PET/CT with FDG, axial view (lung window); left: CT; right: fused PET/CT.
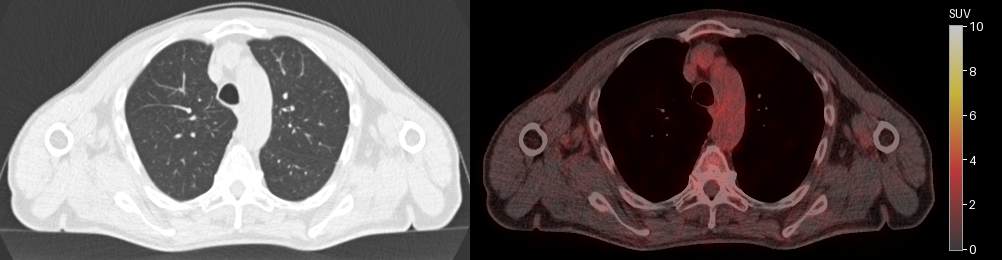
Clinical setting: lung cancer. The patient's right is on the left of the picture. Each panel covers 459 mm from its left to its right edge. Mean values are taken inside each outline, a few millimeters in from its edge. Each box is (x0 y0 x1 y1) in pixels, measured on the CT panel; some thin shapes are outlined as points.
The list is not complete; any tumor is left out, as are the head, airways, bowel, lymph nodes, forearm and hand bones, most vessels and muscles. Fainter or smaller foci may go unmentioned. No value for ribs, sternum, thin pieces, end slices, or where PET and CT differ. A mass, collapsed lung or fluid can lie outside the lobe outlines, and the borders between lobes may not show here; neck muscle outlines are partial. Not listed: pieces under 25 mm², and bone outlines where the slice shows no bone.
Chest.
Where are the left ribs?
At (305 40 325 60) and (340 73 353 92) and (351 105 359 126) and (340 139 351 164) and (253 174 281 205) and outline 329,185 333,185 333,189 327,198 316,206 297,209 285,207 283,203 285,201 300,204.
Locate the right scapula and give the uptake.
Outline 119,191 130,197 151,224 163,230 172,229 173,233 164,234 148,224 136,212 126,211 120,207 115,198; SUVmean 1.0.
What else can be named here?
Right deep back muscles: (200 205 233 226); SUVmean 0.9
Left deep back muscles: (243 205 274 226); SUVmean 0.9
Vertebrae (parts of two levels): (218 145 256 181) and outline 226,182 235,201 240,200 246,185 250,185 255,194 273,207 268,210 248,201 223,203 203,210 203,205 223,192 and (234 205 240 227); SUVmean 1.9
Left upper lobe: (248 36 348 161); SUVmean 0.4
Right humerus: (45 122 72 155); SUVmean 0.7
Aorta: (237 68 270 149); SUVmean 1.9
Sternum: (208 20 261 39)
Right upper lobe: (124 39 237 200); SUVmean 0.4
Left scapula: outline 347,195 352,197 351,208 343,214 333,216 318,233 311,236 309,231 329,216
Left lower lobe: (258 144 334 201); SUVmean 0.4
Left humerus: (399 121 424 152); SUVmean 0.6
Right ribs: (144 40 171 64) and (115 88 125 109) and (117 119 127 140) and (128 147 139 172) and outline 216,176 221,186 217,194 202,204 198,201 196,206 194,204 182,209 158,206 146,190 150,188 155,193 184,204 205,194 213,186